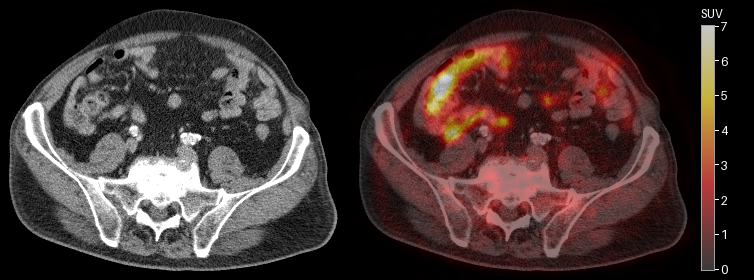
FDG PET/CT, transverse slice; CT on the left, PET fused with CT on the right.
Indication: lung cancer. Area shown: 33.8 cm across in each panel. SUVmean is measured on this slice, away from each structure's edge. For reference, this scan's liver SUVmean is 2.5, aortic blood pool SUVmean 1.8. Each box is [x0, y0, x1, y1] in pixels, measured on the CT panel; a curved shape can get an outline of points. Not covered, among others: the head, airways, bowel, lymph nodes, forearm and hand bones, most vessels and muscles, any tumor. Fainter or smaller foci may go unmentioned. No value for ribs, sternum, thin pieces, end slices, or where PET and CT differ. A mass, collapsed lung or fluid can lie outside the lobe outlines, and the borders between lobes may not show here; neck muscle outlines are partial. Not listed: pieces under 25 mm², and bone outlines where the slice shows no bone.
Pelvis.
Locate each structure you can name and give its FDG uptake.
| Structure | Location | Uptake |
|---|---|---|
| left iliac artery | [181, 133, 200, 144] | - |
| right iliac artery | [130, 125, 138, 135] | - |
| left iliac vein | [178, 145, 198, 163] | - |
| right iliac vein | [125, 138, 137, 152] | - |
| left deep back muscles | [162, 230, 189, 257] | SUVmean 0.6 |
| right deep back muscles | [122, 225, 151, 252] | SUVmean 0.8 |
| left gluteus maximus | [219, 230, 264, 252] | SUVmean 0.6 |
| right gluteus maximus | [52, 209, 94, 240] | SUVmean 0.4 |
| left gluteus medius | outline 307,158 314,162 314,178 306,194 291,209 248,228 235,231 227,228 230,219 245,202 294,178 | SUVmean 0.7 |
| right gluteus medius | outline 21,142 34,147 74,185 86,199 89,215 76,214 42,188 22,155 | SUVmean 0.8 |
| left iliopsoas | [209, 141, 289, 191] | SUVmean 0.8 |
| right iliopsoas | [61, 135, 124, 175] | SUVmean 0.8 |
| left ilium | outline 295,125 300,125 308,133 308,143 297,169 283,180 244,198 221,225 206,257 198,257 193,249 196,224 205,213 221,203 224,192 240,193 269,181 289,154 | SUVmean 0.9 |
| right ilium | outline 35,102 43,105 44,131 51,146 68,167 88,178 98,179 101,194 117,212 121,221 117,246 105,243 99,235 92,207 81,185 39,151 28,137 24,113 28,105 | SUVmean 0.9 |
| sacrum | [99, 167, 223, 240] | SUVmean 1.3 |
There is also increased uptake at [77, 53, 133, 112], [94, 124, 114, 140], [148, 118, 156, 124] and [115, 118, 123, 124] (brightest of these: peak above SUV 7, the top of the scale), outside the named organs.